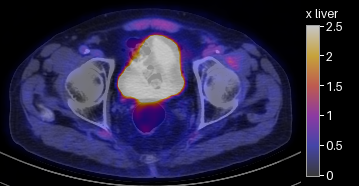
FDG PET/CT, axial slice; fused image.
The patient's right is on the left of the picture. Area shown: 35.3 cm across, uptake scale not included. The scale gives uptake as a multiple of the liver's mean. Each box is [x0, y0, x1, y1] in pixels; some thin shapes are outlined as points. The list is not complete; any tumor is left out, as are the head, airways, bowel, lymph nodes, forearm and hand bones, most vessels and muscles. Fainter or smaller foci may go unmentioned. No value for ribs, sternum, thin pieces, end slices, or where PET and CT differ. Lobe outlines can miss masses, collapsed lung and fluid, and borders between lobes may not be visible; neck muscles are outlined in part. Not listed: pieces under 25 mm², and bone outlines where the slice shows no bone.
Pelvic level.
Outlined structures:
Bladder: [126, 78, 154, 96] and [154, 40, 173, 66]; peak above the display maximum of 2.5 x liver
Left external iliac or femoral artery: [215, 46, 224, 53]
Right external iliac or femoral artery: [80, 46, 88, 54]
Left external iliac or femoral vein: [202, 47, 214, 56]
Right external iliac or femoral vein: [91, 49, 102, 56]
Left gluteus maximus: outline 263,122 270,122 271,129 255,141 187,164 177,165 171,162 173,156 189,147; about 0.4 x liver
Right gluteus maximus: outline 34,120 70,129 105,143 126,154 131,164 127,167 110,165 53,146 34,132; about 0.3 x liver
Left gluteus medius: [252, 91, 276, 122]
Right gluteus medius: [21, 85, 42, 117]; about 0.4 x liver
Left gluteus minimus: [243, 79, 263, 108]
Right gluteus minimus: [41, 89, 58, 107]
Left iliopsoas muscle: [219, 49, 249, 65]; about 0.7 x liver
Right iliopsoas muscle: [50, 48, 82, 64]; about 0.3 x liver
Left iliac bone and acetabulum: [193, 57, 237, 128]; about 0.3 x liver
Right iliac bone and acetabulum: [68, 58, 113, 129]; about 0.1 x liver
Coccyx or lowest sacrum: [146, 155, 155, 162]
Left femur: [204, 68, 240, 105]; about 0.2 x liver
Right femur: [64, 67, 103, 103] and [43, 109, 50, 117]; about 0.1 x liver
On PET there is increased uptake at [118, 35, 183, 103], in or next to the bladder (peak above the display maximum of 2.5 x liver).